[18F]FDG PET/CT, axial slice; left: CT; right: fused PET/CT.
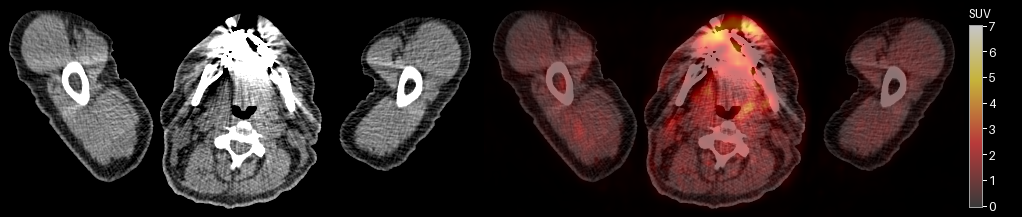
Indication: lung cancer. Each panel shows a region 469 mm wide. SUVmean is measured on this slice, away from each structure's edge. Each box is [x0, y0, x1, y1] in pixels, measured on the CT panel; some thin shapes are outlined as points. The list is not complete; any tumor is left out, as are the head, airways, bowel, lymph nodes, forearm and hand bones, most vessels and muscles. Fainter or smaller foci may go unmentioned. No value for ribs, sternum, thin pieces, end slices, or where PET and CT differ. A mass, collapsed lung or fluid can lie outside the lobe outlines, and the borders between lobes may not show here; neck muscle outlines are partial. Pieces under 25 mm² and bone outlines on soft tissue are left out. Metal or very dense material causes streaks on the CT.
Level of the upper cervical spine.
| Structure | Location | Uptake |
|---|---|---|
| left humerus | [397, 65, 421, 106] | mean SUV 0.5 |
| right humerus | [62, 60, 88, 104] | mean SUV 1.0 |
| cervical vertebrae (parts of two levels) | [237, 122, 250, 128] and outline 226,128 235,128 236,133 243,137 255,131 261,135 256,139 264,148 264,153 259,156 253,151 239,167 231,167 233,157 228,149 216,145 217,137 229,133 | - |
An area of increased uptake lies at the level of the upper neck, over 4 cm in front of the spine, covering [215, 16, 280, 121]; SUV up to 5.1 here. A focus of increased uptake lies at the level of the upper neck, right of the midline, in front of the spine, at [211, 82, 232, 103]; SUV up to 3.3 here. There is a focus of increased uptake at the level of the upper neck, far left of the midline (SUV up to 3.3 here), at [276, 98, 287, 110].